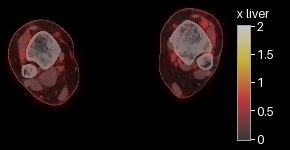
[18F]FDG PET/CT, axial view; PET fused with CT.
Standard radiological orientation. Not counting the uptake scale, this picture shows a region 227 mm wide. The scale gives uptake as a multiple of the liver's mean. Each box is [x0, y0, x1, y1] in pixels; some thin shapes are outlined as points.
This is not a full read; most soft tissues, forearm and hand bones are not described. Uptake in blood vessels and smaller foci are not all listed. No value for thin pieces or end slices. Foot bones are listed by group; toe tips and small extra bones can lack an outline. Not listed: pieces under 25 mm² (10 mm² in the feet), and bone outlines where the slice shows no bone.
Lower legs.
[{"structure": "left fibula", "location": "[197, 52, 213, 70]", "uptake": "mean uptake 0.1 times the liver's"}, {"structure": "right fibula", "location": "[22, 63, 36, 77]"}, {"structure": "left tibia", "location": "[169, 20, 211, 63]", "uptake": "mean uptake 0.1 times the liver's"}, {"structure": "right tibia", "location": "[26, 31, 61, 70]", "uptake": "mean uptake 0.1 times the liver's"}]